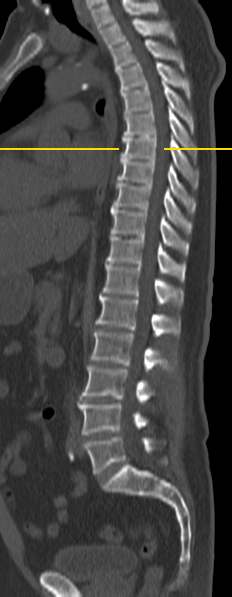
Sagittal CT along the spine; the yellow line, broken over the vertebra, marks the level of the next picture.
Level: T7.
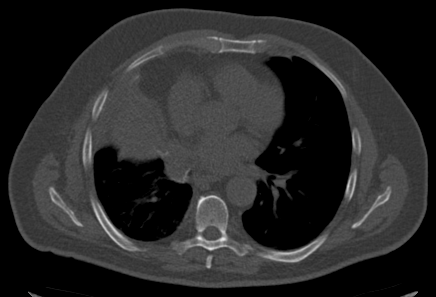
Axial CT, bone window.
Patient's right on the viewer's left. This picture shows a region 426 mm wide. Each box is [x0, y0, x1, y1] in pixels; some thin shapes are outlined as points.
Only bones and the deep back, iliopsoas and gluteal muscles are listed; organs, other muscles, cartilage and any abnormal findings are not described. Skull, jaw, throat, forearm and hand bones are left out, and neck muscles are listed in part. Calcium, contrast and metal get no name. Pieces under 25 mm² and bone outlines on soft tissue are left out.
The part of T6 is at [206, 255, 212, 268]. The T7 vertebra is at [175, 195, 244, 253]. The left 4th rib is at [315, 62, 346, 99]. Left 5th rib at [352, 128, 360, 154]. Left 6th rib at [345, 171, 355, 201]. The left 7th rib is at outline 322,236 323,241 298,261 264,258 248,251 242,244 248,242 258,250 290,252 304,248. Right 4th rib: [127, 46, 163, 70]. The right 5th rib is at [93, 91, 106, 119]. Right 6th rib at [84, 131, 90, 168]. The right 7th rib is at outline 93,200 98,203 107,221 119,234 138,248 146,250 127,250 114,241 99,222 and [171, 241, 177, 247]. Sternum at [218, 38, 255, 52]. Left scapula at outline 387,187 390,187 391,190 389,198 377,206 358,226 352,227. Right scapula at outline 50,187 55,190 74,213 82,226 77,225 51,199 49,194. Left deep back muscles: [215, 249, 255, 268]. The right deep back muscles are at [162, 248, 204, 265].